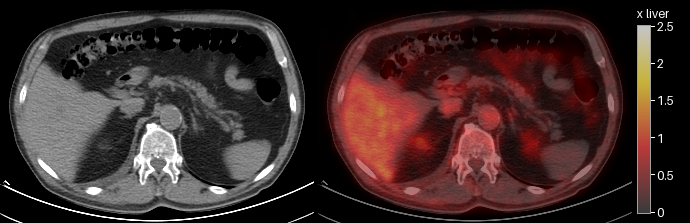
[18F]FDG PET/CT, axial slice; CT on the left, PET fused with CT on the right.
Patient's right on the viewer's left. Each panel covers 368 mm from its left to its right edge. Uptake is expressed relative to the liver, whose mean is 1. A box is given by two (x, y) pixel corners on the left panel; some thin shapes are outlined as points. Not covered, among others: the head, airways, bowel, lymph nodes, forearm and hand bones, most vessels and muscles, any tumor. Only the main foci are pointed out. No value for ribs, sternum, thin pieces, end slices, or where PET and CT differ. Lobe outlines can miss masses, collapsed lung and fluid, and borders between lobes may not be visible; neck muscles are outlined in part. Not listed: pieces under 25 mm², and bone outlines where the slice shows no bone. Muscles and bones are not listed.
Abdominal level.
Left adrenal gland at (191, 112)-(197, 133). The right adrenal gland is at (122, 113)-(132, 118). The liver is at (24, 62)-(127, 179), mean uptake on this slice 1.0 times the whole liver's mean. Pancreas: outline (156, 75) (161, 78) (181, 75) (200, 83) (206, 93) (212, 95) (215, 107) (207, 106) (185, 84) (183, 87) (177, 84) (150, 85) and (233, 129)-(244, 139) and (230, 122)-(238, 128). The spleen is at (223, 140)-(270, 179). Stomach: (137, 71)-(144, 73). The aorta is at (160, 104)-(181, 129), mean uptake 0.8 times the liver's. The inferior vena cava is at (120, 98)-(142, 112), mean uptake 0.8 times the liver's. Portal and splenic vein: (115, 90)-(124, 97).